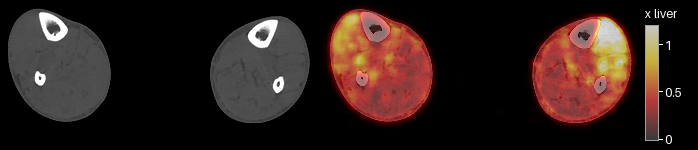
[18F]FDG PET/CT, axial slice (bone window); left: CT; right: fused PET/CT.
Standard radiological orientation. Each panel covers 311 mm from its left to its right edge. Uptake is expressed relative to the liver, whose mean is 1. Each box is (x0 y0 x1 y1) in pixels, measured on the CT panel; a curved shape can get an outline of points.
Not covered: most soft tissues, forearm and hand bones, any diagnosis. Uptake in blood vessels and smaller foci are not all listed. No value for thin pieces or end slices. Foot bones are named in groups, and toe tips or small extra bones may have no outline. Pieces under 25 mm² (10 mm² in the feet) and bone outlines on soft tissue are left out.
Lower legs.
| Structure | Location | Uptake |
|---|---|---|
| left fibula | (273 77 284 93) | - |
| right fibula | (33 71 46 86) | - |
| left tibia | (248 18 278 48) | about 0.1 x liver |
| right tibia | (38 11 68 42) | about 0.1 x liver |
An area of increased uptake lies in the left lower leg, next to the left tibia, covering (271 18 303 76); peak above the display maximum of 1.2 x liver. Blood vessels and other physiologic uptake can look like this, as can disease.